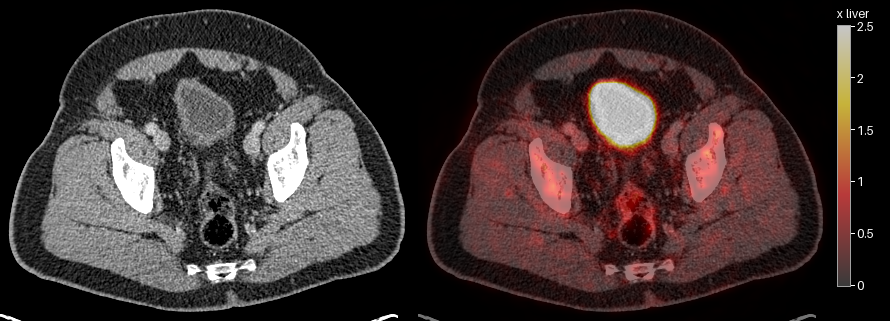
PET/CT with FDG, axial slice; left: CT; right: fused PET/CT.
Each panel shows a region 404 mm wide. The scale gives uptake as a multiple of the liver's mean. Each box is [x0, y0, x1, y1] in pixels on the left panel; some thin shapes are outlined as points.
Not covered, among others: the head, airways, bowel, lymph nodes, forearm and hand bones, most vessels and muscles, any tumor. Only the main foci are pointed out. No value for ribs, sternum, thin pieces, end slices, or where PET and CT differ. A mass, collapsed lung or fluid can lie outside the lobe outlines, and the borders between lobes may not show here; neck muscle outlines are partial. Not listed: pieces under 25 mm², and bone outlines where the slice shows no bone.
Pelvis.
On this slice:
- Urinary bladder: [179, 87, 234, 144]; peak over 2.5 x liver, where the scale ends
- Left external iliac artery: [253, 119, 264, 132]
- Right external iliac artery: [145, 123, 156, 133]
- Left external iliac vein: [243, 130, 259, 155]; mean uptake 0.4 times the liver's
- Right external iliac vein: [153, 131, 170, 150]; mean uptake 0.5 times the liver's
- Left gluteus maximus: [257, 186, 378, 279]; mean uptake 0.3 times the liver's
- Right gluteus maximus: [45, 208, 190, 290]; mean uptake 0.3 times the liver's
- Left gluteus medius: [302, 122, 369, 210]; mean uptake 0.3 times the liver's
- Right gluteus medius: [54, 151, 105, 224]; mean uptake 0.3 times the liver's
- Left gluteus minimus: [305, 122, 326, 189]; mean uptake 0.4 times the liver's
- Right gluteus minimus: outline 93,143 101,148 105,173 127,207 106,198 89,176 86,150; mean uptake 0.3 times the liver's
- Left iliopsoas: [263, 99, 311, 150]; mean uptake 0.3 times the liver's
- Right iliopsoas: [100, 122, 155, 164]; mean uptake 0.4 times the liver's
- Left ilium: [268, 123, 307, 201]; mean uptake 0.7 times the liver's
- Right ilium: [111, 140, 153, 213]; mean uptake 0.7 times the liver's
- Sacrum: [205, 260, 255, 281] and [188, 265, 199, 273]; mean uptake 0.4 times the liver's